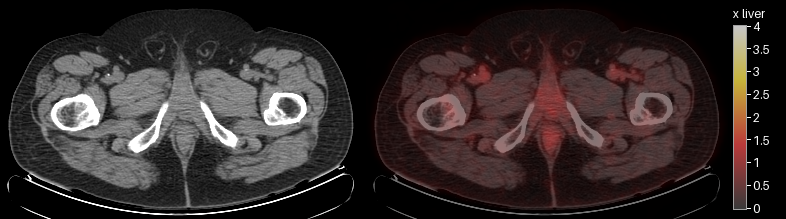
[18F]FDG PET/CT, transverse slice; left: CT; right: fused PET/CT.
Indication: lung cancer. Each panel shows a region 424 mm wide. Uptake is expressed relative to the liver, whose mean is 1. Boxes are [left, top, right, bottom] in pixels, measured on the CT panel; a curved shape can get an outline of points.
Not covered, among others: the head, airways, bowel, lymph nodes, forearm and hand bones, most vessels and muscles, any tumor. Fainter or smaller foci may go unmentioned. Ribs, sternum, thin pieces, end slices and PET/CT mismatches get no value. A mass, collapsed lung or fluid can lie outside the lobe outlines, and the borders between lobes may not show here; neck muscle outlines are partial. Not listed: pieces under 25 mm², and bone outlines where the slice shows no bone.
The slice passes through the pelvis.
Left gluteus maximus [218, 133, 313, 180]: about 0.2 x liver. Right gluteus maximus [53, 137, 155, 186]: about 0.3 x liver. The left iliopsoas muscle is at [262, 85, 272, 97]. The right iliopsoas muscle is at [87, 84, 102, 101]. Left ischiopubic ramus and ischium, outline 200,102 205,104 222,127 237,138 234,147 222,143 213,135, about 0.2 x liver. Right ischiopubic ramus and ischium outline 164,103 167,103 167,108 155,140 143,150 134,152 129,148 129,142 155,121: about 0.3 x liver. Left femur [264, 92, 306, 124]: about 0.3 x liver. Right femur, [51, 94, 98, 130], about 0.4 x liver.